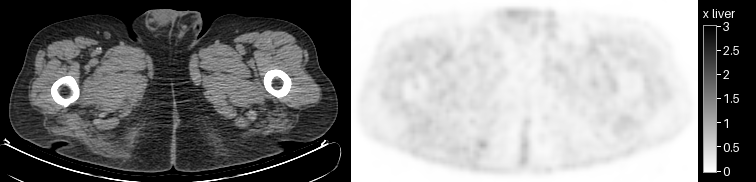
FDG PET/CT, axial slice; CT on the left, PET in inverted gray scale on the right.
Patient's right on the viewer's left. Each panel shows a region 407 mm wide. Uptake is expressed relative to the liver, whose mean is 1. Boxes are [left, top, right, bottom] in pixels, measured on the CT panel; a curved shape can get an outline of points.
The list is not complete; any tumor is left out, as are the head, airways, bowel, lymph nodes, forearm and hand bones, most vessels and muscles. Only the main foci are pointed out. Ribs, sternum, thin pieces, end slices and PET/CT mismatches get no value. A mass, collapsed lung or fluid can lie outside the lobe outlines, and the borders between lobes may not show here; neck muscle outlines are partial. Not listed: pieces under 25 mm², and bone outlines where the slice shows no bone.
Level of the upper thighs, below the pelvic bones.
| Structure | Location | Uptake |
|---|---|---|
| left gluteus maximus | [253, 111, 289, 134] | about 0.5 x liver |
| right gluteus maximus | [53, 116, 125, 155] | about 0.5 x liver |
| left femur | [264, 69, 291, 97] | about 0.2 x liver |
| right femur | [51, 76, 79, 106] | about 0.2 x liver |